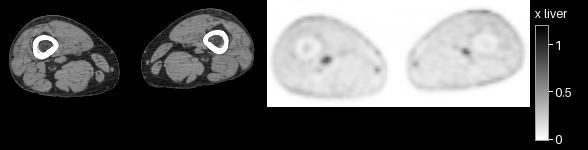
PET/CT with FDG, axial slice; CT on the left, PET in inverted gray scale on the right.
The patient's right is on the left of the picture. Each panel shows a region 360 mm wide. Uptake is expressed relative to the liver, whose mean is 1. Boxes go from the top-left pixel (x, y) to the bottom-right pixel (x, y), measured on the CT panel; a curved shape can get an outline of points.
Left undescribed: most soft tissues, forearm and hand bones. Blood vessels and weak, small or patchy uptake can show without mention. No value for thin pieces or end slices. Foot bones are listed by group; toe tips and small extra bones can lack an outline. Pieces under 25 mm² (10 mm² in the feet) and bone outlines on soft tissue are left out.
Thigh level.
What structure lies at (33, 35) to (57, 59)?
Right femur, mean uptake 0.1 times the liver's.
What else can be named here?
Left femur: (203, 30) to (227, 53); mean uptake 0.1 times the liver's